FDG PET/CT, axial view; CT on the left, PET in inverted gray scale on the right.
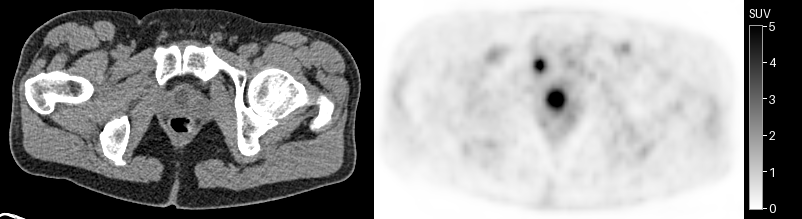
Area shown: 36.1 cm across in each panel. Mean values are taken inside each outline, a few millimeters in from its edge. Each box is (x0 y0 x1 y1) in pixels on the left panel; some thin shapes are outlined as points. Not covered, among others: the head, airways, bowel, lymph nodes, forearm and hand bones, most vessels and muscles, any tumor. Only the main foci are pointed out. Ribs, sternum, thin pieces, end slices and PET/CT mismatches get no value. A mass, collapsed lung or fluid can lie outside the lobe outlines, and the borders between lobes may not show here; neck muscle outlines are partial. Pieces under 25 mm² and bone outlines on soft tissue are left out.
The slice passes through the pelvis.
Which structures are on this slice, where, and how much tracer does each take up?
[{"structure": "left femoral artery", "location": "(249 44 258 53)"}, {"structure": "left femoral vein", "location": "(239 45 250 58)"}, {"structure": "left gluteus maximus", "location": "(199 130 341 189)", "uptake": "SUVmean 0.5"}, {"structure": "right gluteus maximus", "location": "outline 26,114 55,130 70,134 109,164 155,162 159,168 158,176 148,181 125,180 35,155 26,146 23,130", "uptake": "SUVmean 0.5"}, {"structure": "left iliopsoas", "location": "(262 44 296 70)", "uptake": "SUVmean 0.7"}, {"structure": "right iliopsoas", "location": "(77 51 107 73)", "uptake": "SUVmean 0.7"}, {"structure": "left acetabulum, ischium and pubic bone", "location": "outline 187,46 211,47 224,63 245,72 243,103 274,119 275,125 260,136 260,149 254,155 243,154 238,148 236,87 232,76 225,68 220,68 206,80 183,74 183,53", "uptake": "SUVmean 1.0"}, {"structure": "right ischium", "location": "(100 116 128 164)", "uptake": "SUVmean 0.8"}, {"structure": "right pubic bone", "location": "(154 46 180 85)"}, {"structure": "left femur", "location": "(248 68 334 129)", "uptake": "SUVmean 0.5"}, {"structure": "right femur", "location": "(25 71 93 113)", "uptake": "SUVmean 0.5"}]
Focal uptake over the right pubic bone, at (161 60 169 70): peak above SUV 5, the top of the scale.
There is increased uptake at (173 90 190 108) (peak above SUV 5, the top of the scale).